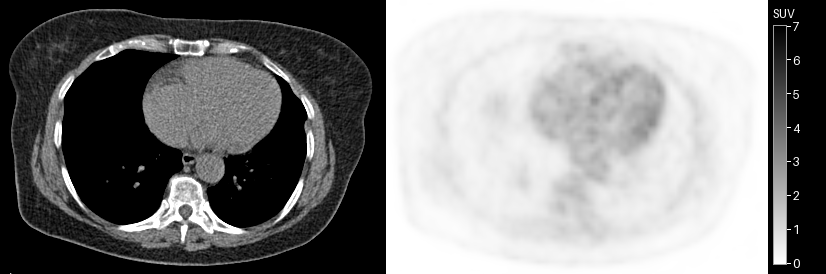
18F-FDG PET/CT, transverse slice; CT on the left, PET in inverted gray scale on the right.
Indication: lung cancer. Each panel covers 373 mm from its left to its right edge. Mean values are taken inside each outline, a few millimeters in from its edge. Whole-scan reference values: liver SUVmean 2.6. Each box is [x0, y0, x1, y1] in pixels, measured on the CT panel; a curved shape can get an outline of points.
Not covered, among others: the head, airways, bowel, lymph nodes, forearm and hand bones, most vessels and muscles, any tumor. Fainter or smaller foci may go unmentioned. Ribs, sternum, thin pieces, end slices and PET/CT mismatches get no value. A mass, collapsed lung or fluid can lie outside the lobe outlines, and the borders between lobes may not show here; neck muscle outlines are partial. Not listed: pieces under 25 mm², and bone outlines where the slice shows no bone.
The slice passes through the chest.
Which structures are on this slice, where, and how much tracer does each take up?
[{"structure": "left lower lobe", "location": "[208, 139, 306, 227]", "uptake": "SUVmean 0.6, well below the liver"}, {"structure": "right lower lobe", "location": "[62, 100, 181, 224]", "uptake": "SUVmean 0.5, well below the liver"}, {"structure": "right middle lobe", "location": "[65, 49, 175, 122]", "uptake": "SUVmean 0.4, well below the liver"}, {"structure": "left upper lobe", "location": "[266, 77, 306, 142]", "uptake": "SUVmean 0.5, well below the liver"}, {"structure": "myocardium", "location": "outline 251,69 269,74 275,80 281,96 278,119 269,135 258,144 245,152 231,152 225,143 250,139 270,116 273,105 270,86 264,79 254,76 205,105 201,113 199,105 217,85 234,74", "uptake": "SUVmean 2.3, similar to the liver"}, {"structure": "left atrium", "location": "[182, 119, 224, 147]", "uptake": "SUVmean 2.0, below the liver"}, {"structure": "right atrium", "location": "[142, 82, 196, 142]", "uptake": "SUVmean 1.8, below the liver"}, {"structure": "left ventricle", "location": "[202, 77, 272, 142]", "uptake": "SUVmean 2.0, below the liver"}, {"structure": "right ventricle", "location": "[173, 57, 252, 107]", "uptake": "SUVmean 1.7, below the liver"}, {"structure": "aorta", "location": "[196, 154, 224, 184]", "uptake": "SUVmean 1.8, below the liver"}, {"structure": "left deep back muscles", "location": "[188, 226, 232, 245]", "uptake": "SUVmean 0.9"}, {"structure": "right deep back muscles", "location": "[140, 225, 179, 242]", "uptake": "SUVmean 0.9"}, {"structure": "sternum", "location": "[173, 40, 204, 55]"}, {"structure": "vertebrae (parts of two levels)", "location": "[157, 177, 212, 232] and [182, 225, 187, 239]", "uptake": "SUVmean 1.6"}, {"structure": "right ribs", "location": "[96, 46, 116, 59] and [59, 79, 72, 98] and [56, 123, 61, 147] and [62, 168, 84, 209] and outline 164,200 167,202 167,208 154,226 138,230 122,229 122,226 141,222 155,215"}, {"structure": "left ribs", "location": "[265, 60, 289, 81] and [302, 97, 313, 118] and [307, 133, 313, 159] and [274, 182, 301, 222] and outline 206,202 217,218 230,226 238,228 241,232 232,233 216,229 204,210"}]